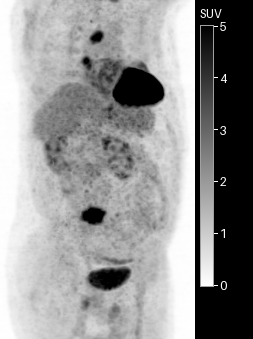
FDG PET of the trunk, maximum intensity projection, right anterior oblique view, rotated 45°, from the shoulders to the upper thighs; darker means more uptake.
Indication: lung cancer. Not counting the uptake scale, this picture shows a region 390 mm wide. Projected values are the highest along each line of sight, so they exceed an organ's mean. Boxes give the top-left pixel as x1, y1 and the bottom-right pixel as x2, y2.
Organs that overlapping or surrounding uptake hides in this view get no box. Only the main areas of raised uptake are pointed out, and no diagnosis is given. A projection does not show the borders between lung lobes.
[{"structure": "heart", "location": "x1=83 y1=56 x2=165 y2=110", "uptake": "peak above the display maximum of SUV 5"}, {"structure": "left kidney", "location": "x1=96 y1=133 x2=140 y2=185", "uptake": "SUV up to 4.6 here"}, {"structure": "right kidney", "location": "x1=39 y1=131 x2=77 y2=182", "uptake": "SUV up to 4.1 here"}, {"structure": "bladder", "location": "x1=85 y1=266 x2=133 y2=293", "uptake": "peak above the display maximum of SUV 5"}]
Focal uptake over the spine, at x1=80 y1=206 x2=106 y2=225: peak above the display maximum of SUV 5. A focus of increased uptake lies in the chest, near the midline, at x1=88 y1=29 x2=104 y2=45; peak above the display maximum of SUV 5. Focal uptake in the chest, right of the midline, at x1=81 y1=55 x2=93 y2=71: peak above the display maximum of SUV 5.